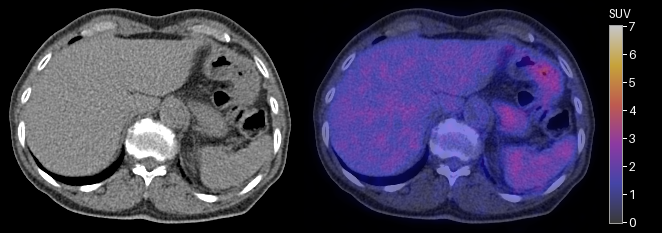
[18F]FDG PET/CT, axial view; CT on the left, PET fused with CT on the right.
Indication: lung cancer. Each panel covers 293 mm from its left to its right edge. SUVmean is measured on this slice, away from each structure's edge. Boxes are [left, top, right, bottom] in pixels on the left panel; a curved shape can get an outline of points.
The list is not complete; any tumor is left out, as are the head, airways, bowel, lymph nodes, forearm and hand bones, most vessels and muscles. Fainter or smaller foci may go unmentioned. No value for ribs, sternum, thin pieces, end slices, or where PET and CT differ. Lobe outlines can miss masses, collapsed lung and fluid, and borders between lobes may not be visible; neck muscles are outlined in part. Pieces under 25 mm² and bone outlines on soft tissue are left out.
Lower chest and upper abdomen.
Liver, [27, 36, 201, 175], SUVmean 1.8. Right lower lobe at outline 122,153 123,157 115,170 95,183 64,183 51,175 56,174 64,178 97,176 117,161. Spleen [199, 134, 270, 189]: SUVmean 2.1. Stomach, [202, 51, 257, 101] and [193, 104, 226, 135], SUVmean 2.2. Aorta, [159, 102, 186, 127], SUVmean 1.3. The inferior vena cava is at [127, 110, 137, 117]. Left deep back muscles [151, 178, 200, 210]: SUVmean 0.7. The right deep back muscles are at [88, 174, 143, 206], SUVmean 0.6. The vertebrae (parts of two levels) are at [134, 119, 172, 141] and [128, 148, 160, 158] and [133, 167, 164, 184]. The right ribs are at [37, 53, 50, 69] and [22, 88, 30, 101] and [19, 121, 23, 144] and [37, 168, 56, 184] and [79, 184, 100, 190]. Left ribs at [255, 56, 267, 77] and [270, 98, 277, 112] and [275, 128, 280, 150] and [242, 174, 261, 192] and [198, 195, 217, 201].